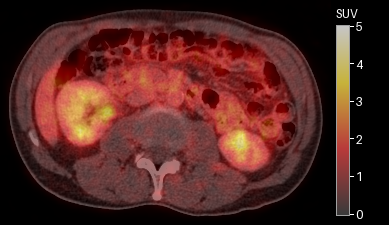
18F-FDG PET/CT, axial view; fused image.
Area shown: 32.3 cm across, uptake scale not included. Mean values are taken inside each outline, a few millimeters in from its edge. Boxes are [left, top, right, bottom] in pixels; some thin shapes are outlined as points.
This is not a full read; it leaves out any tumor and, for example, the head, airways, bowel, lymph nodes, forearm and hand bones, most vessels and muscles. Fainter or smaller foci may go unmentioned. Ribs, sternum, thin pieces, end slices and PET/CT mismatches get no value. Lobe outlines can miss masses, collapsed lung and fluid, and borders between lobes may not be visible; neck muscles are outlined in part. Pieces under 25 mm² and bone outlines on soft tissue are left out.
Abdominal level.
[{"structure": "left kidney", "location": "[218, 130, 268, 169]", "uptake": "SUVmean 2.5"}, {"structure": "right kidney", "location": "[57, 80, 110, 145]", "uptake": "SUVmean 2.6"}, {"structure": "liver", "location": "[35, 57, 60, 143]", "uptake": "SUVmean 1.8"}, {"structure": "pancreas", "location": "[132, 66, 163, 80]", "uptake": "SUVmean 1.9"}, {"structure": "aorta", "location": "[166, 87, 183, 105]", "uptake": "SUVmean 1.8"}, {"structure": "inferior vena cava", "location": "[128, 86, 156, 105]", "uptake": "SUVmean 1.5"}, {"structure": "left deep back muscles", "location": "[166, 166, 236, 205]", "uptake": "SUVmean 0.6"}, {"structure": "right deep back muscles", "location": "[81, 161, 150, 199]", "uptake": "SUVmean 0.6"}, {"structure": "left psoas", "location": "[191, 121, 216, 159]", "uptake": "SUVmean 0.7"}, {"structure": "right psoas", "location": "[101, 117, 131, 149]", "uptake": "SUVmean 0.7"}, {"structure": "vertebrae (parts of two levels)", "location": "[151, 107, 167, 111] and outline 141,158 151,161 155,170 159,170 164,163 173,163 173,173 166,173 162,177 159,199 154,199 154,180 149,170 137,165 and [174, 160, 179, 169]"}, {"structure": "right rib", "location": "[29, 132, 37, 145]"}]